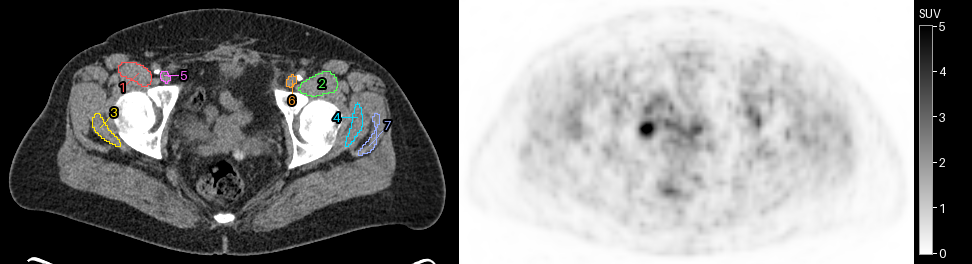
PET/CT with FDG, axial slice; CT on the left, PET in inverted gray scale on the right.
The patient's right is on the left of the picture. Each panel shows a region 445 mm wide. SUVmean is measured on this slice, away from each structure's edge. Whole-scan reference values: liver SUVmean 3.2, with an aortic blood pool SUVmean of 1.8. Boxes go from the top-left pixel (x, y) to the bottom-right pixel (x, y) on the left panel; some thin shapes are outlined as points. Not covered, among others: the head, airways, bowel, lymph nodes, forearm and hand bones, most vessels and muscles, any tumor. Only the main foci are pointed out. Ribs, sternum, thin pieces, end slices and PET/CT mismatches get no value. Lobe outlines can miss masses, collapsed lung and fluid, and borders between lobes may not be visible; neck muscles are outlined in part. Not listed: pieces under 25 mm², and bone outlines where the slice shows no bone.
Pelvis.
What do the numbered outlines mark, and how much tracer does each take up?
1: right iliopsoas muscle, mean SUV 0.9
2: left iliopsoas muscle, mean SUV 1.1
3: right gluteus minimus, mean SUV 1.3
4: left gluteus minimus
5: right external iliac or femoral vein
6: left external iliac or femoral vein
7: left gluteus medius
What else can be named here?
Left external iliac or femoral artery: (297, 70) to (305, 80)
Right external iliac or femoral artery: (152, 64) to (160, 72)
Left gluteus maximus: outline (385, 147) (393, 154) (393, 169) (387, 183) (382, 186) (315, 207) (282, 226) (258, 229) (252, 223) (254, 214) (263, 205) (294, 182) (361, 161); mean SUV 0.8
Right gluteus maximus: (60, 147) to (196, 227); mean SUV 0.7
Right gluteus medius: (68, 91) to (96, 149); mean SUV 1.0
Left pelvic bone around the acetabulum: outline (275, 88) (307, 97) (307, 103) (294, 116) (294, 126) (297, 130) (300, 128) (309, 141) (331, 145) (327, 152) (307, 163) (289, 167) (294, 145) (285, 113) (275, 100); mean SUV 1.5
Right pelvic bone around the acetabulum: (123, 85) to (179, 158); mean SUV 1.2
Sacrum: (214, 214) to (233, 223)
Left femur: (299, 99) to (341, 146); mean SUV 0.9
Right femur: (113, 91) to (155, 134); mean SUV 1.0
Further areas of uptake in the abdomen or pelvis: (182, 124) to (192, 133); peak above the display maximum of SUV 5.